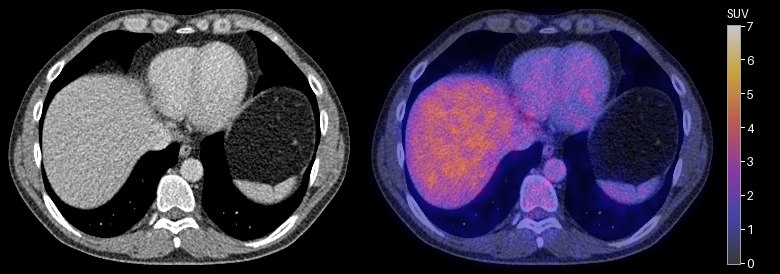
[18F]FDG PET/CT, axial slice; left: CT; right: fused PET/CT.
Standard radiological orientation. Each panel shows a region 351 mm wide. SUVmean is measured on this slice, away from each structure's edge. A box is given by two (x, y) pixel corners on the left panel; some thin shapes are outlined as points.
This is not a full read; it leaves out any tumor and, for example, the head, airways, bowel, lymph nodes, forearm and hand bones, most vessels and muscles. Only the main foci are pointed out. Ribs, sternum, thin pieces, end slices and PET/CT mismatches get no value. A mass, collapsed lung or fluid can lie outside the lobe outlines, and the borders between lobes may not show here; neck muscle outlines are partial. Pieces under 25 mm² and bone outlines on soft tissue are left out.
Lower chest and upper abdomen.
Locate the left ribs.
At (310, 76)-(321, 94) and (320, 112)-(327, 134) and (310, 159)-(318, 186) and (246, 218)-(295, 246).
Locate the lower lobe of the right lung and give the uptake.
Outline (171, 144) (178, 145) (175, 163) (159, 176) (152, 203) (141, 218) (121, 234) (99, 237) (76, 228) (66, 220) (46, 191) (43, 172) (51, 191) (65, 204) (83, 210) (99, 207) (119, 192) (143, 155) (161, 152) and (40, 93)-(55, 131); mean SUV 1.0.
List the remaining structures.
Aorta: (180, 158)-(202, 181); mean SUV 2.1
Liver: (43, 76)-(153, 206); mean SUV 3.5
Spleen: (240, 178)-(293, 200); mean SUV 1.7
Middle lobe of the right lung: outline (108, 31) (147, 33) (152, 37) (133, 51) (127, 67) (115, 57) (105, 58) (63, 84) (58, 91) (49, 92) (63, 68) (94, 39); mean SUV 0.4
Heart muscle: (186, 44)-(248, 129); mean SUV 1.9
Upper lobe of the left lung: (249, 31)-(310, 92); mean SUV 0.5
Right ribs: (48, 62)-(62, 81) and (34, 102)-(42, 120) and (34, 144)-(41, 167) and (45, 196)-(79, 235)
Left paraspinal muscles: (182, 230)-(228, 254); mean SUV 0.8
IVC: (145, 125)-(172, 149); mean SUV 2.3
Right paraspinal muscles: (129, 230)-(172, 252); mean SUV 0.9
Left ventricle: (205, 50)-(239, 106); mean SUV 2.2
Lower lobe of the left lung: outline (220, 132) (224, 133) (222, 149) (233, 183) (246, 198) (259, 204) (276, 204) (292, 195) (302, 183) (306, 168) (313, 159) (298, 206) (267, 234) (247, 240) (233, 237) (209, 217) (203, 206) (205, 167) (202, 142) and (302, 88)-(319, 147); mean SUV 0.8
Vertebrae (parts of two levels): (157, 176)-(193, 211) and (154, 218)-(198, 232) and (174, 238)-(179, 246); mean SUV 2.2
Right ventricle: (148, 45)-(208, 117); mean SUV 2.0